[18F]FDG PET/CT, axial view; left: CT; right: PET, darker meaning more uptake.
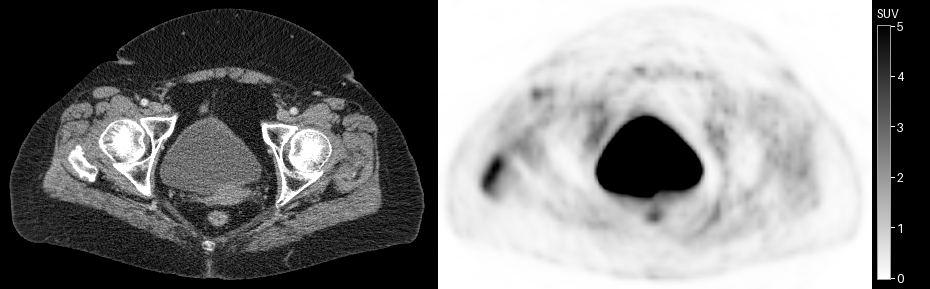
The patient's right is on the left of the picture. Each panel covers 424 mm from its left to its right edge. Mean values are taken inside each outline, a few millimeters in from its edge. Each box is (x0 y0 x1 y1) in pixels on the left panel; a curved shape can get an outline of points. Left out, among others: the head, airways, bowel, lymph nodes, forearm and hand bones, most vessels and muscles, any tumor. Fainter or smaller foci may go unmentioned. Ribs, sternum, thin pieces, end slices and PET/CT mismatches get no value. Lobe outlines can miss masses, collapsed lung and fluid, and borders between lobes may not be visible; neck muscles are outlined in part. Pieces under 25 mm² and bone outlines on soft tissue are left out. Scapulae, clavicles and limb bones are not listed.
Pelvic level.
Structures:
Left iliac or femoral artery: (290 106 297 115)
Right iliac or femoral artery: (141 99 147 105)
Left iliac or femoral vein: (276 109 289 121)
Right iliac or femoral vein: (150 102 161 111)
Left gluteus maximus: outline 370,183 377,186 378,204 369,212 316,228 300,238 266,250 245,247 245,242 262,229 311,206 354,193; mean SUV 1.0
Right gluteus maximus: outline 56,171 63,172 82,186 136,203 163,217 180,231 180,241 168,241 101,208 53,195 48,182; mean SUV 1.0 outside the focus
Left gluteus medius: (344 174 364 190)
Right gluteus medius: (61 134 73 167)
Left gluteus minimus: (338 142 349 171)
Left iliopsoas muscle: (299 105 332 125); mean SUV 1.1
Right iliopsoas muscle: (108 96 138 115); mean SUV 1.1
Left pelvic bone: outline 264,123 297,126 297,135 284,146 284,156 287,159 289,154 294,163 321,171 314,182 281,205 276,204 282,192 281,171 273,149 264,139; mean SUV 1.1
Right pelvic bone: outline 173,116 172,131 161,142 150,166 150,195 144,195 114,167 114,163 135,159 144,145 144,150 147,150 150,137 137,125 141,124 142,117; mean SUV 1.2
Coccyx or lowest sacrum: (202 240 213 250)
There is a focus of increased uptake at the edge of the right gluteus maximus (peak above the display maximum of SUV 5), at (49 161 61 182).
Further areas of uptake in the abdomen or pelvis: (159 116 263 197); peak above the display maximum of SUV 5.